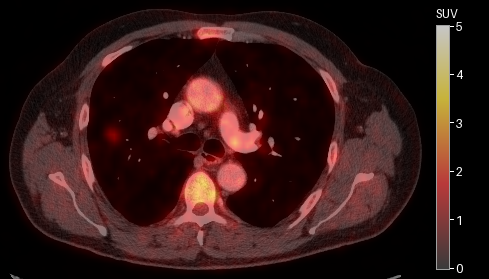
FDG PET/CT, axial view; PET fused with CT.
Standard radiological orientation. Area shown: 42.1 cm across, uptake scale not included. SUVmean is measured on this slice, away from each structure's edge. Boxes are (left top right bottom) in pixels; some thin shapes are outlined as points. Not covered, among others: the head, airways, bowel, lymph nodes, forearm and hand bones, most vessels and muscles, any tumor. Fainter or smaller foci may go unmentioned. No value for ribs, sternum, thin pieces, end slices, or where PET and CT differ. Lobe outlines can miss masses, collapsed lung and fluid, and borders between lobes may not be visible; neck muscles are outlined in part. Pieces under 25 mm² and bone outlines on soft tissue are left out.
Chest.
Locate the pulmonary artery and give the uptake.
At (219 110 253 152); SUVmean 1.9.
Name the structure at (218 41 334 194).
Left upper lobe, SUVmean 0.3.
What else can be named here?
Right scapula: outline 56,172 63,175 65,182 74,194 80,211 92,222 102,226 105,229 105,234 102,234 78,212 69,191 49,177
Left lower lobe: (227 161 303 226); SUVmean 0.4
Right deep back muscles: (161 224 195 249); SUVmean 0.8
Sternum: (199 26 233 39)
Left deep back muscles: (205 224 244 249); SUVmean 0.7
Right lower lobe: outline 188,153 192,156 192,165 170,211 155,222 144,225 131,222 127,215 144,212 161,199 174,170
Vertebrae (parts of two levels): (171 172 226 225) and (198 230 202 244); SUVmean 2.7
Right ribs: (102 46 130 65) and (79 104 87 128) and (82 155 93 189)
Left scapula: outline 359,173 372,173 372,177 358,182 343,206 334,215 320,223 311,233 311,228 334,212 346,199 354,179
Right upper lobe: (88 39 215 215); SUVmean 0.4
Aorta: (187 78 221 111) and (218 163 246 191); SUVmean 1.7
Left ribs: (321 70 338 102) and (328 143 337 172) and (290 190 320 228) and (217 199 221 207)